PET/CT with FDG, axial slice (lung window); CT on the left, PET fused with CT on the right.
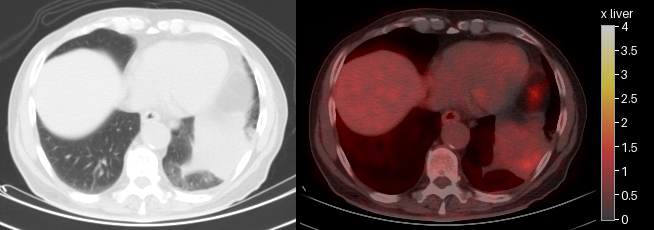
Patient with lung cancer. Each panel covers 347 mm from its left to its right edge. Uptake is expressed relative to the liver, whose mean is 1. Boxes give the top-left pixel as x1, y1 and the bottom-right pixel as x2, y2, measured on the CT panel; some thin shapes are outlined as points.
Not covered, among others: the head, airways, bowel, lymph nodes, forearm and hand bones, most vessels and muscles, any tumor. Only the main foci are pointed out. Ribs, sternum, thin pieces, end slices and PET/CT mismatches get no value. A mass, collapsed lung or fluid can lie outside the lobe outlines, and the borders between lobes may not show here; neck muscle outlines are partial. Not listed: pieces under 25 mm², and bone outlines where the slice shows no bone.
Lower chest and upper abdomen.
| Structure | Location | Uptake |
|---|---|---|
| liver | x1=35 y1=51 x2=121 y2=134 | mean uptake on this slice 1.0 times the whole liver's mean |
| left lower lobe | x1=162 y1=116 x2=222 y2=191 and x1=245 y1=96 x2=258 y2=123 | mean uptake 0.5 times the liver's |
| right lower lobe | x1=36 y1=108 x2=139 y2=193 | mean uptake 0.5 times the liver's |
| right middle lobe | x1=47 y1=28 x2=136 y2=72 | mean uptake 0.2 times the liver's |
| left upper lobe | x1=244 y1=60 x2=257 y2=100 | - |
| myocardium | outline 205,44 216,45 224,51 228,60 226,76 213,99 205,107 195,112 177,111 166,98 166,82 187,54 | mean uptake 0.5 times the liver's |
| right atrium | x1=125 y1=66 x2=161 y2=104 | mean uptake 0.7 times the liver's |
| left ventricle | x1=173 y1=50 x2=221 y2=104 | mean uptake 0.7 times the liver's |
| right ventricle | x1=138 y1=41 x2=201 y2=89 | mean uptake 0.6 times the liver's |
| aorta | x1=141 y1=123 x2=170 y2=148 | mean uptake 0.6 times the liver's |
| inferior vena cava | x1=129 y1=96 x2=148 y2=110 | - |
| left deep back muscles | x1=147 y1=198 x2=182 y2=213 | mean uptake 0.4 times the liver's |
| right deep back muscles | x1=106 y1=197 x2=138 y2=211 | mean uptake 0.4 times the liver's |
| sternum | x1=149 y1=28 x2=157 y2=32 | - |
| vertebrae (parts of two levels) | x1=114 y1=148 x2=168 y2=202 and x1=139 y1=203 x2=144 y2=213 | mean uptake 0.8 times the liver's |
| right ribs | x1=30 y1=55 x2=43 y2=85 and x1=29 y1=101 x2=35 y2=125 and x1=37 y1=148 x2=52 y2=176 and x1=72 y1=193 x2=99 y2=202 | - |
| left ribs | x1=218 y1=30 x2=240 y2=46 and x1=255 y1=71 x2=264 y2=95 and x1=256 y1=112 x2=265 y2=134 and x1=232 y1=152 x2=250 y2=179 and x1=175 y1=191 x2=208 y2=202 | - |